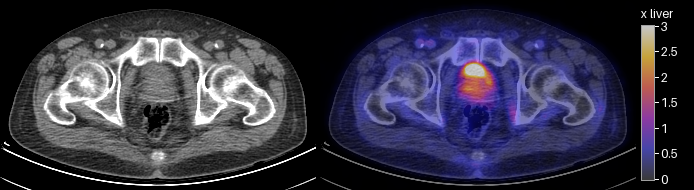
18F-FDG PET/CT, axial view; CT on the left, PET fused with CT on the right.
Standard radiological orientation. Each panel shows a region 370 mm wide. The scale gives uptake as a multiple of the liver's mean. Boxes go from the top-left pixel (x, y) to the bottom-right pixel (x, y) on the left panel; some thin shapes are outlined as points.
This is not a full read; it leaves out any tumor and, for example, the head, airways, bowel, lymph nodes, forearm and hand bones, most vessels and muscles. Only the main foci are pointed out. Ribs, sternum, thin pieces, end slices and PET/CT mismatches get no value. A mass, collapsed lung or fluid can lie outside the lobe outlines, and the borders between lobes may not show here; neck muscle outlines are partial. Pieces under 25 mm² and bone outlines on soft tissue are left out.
Pelvis.
Urinary bladder (142, 62) to (174, 85): peak over 3 x liver, where the scale ends. Left femoral artery: (214, 40) to (223, 48). The right femoral artery is at (95, 39) to (103, 47). The left femoral vein is at (203, 42) to (213, 51). Right femoral vein at (105, 40) to (115, 48). The left gluteus maximus is at (176, 127) to (273, 159), mean uptake 0.3 times the liver's. Right gluteus maximus, (41, 123) to (139, 162), mean uptake 0.3 times the liver's. The right gluteus medius is at (39, 93) to (42, 98). Left iliopsoas, (229, 48) to (254, 79), mean uptake 0.3 times the liver's. Right iliopsoas at (72, 46) to (92, 59). Left acetabulum, ischium and pubic bone, outline (165, 38) (180, 40) (206, 68) (211, 67) (205, 75) (204, 84) (222, 97) (227, 105) (210, 121) (194, 124) (198, 99) (197, 62) (190, 58) (183, 65) (176, 65) (161, 60) (161, 41), mean uptake 0.4 times the liver's. The right hip bone is at outline (141, 37) (154, 38) (157, 41) (157, 58) (140, 65) (133, 64) (128, 58) (123, 61) (119, 73) (118, 107) (122, 121) (119, 125) (85, 103) (112, 85) (112, 74) (104, 61) (116, 59) (133, 47), mean uptake 0.5 times the liver's. Coccyx or lowest sacrum at (152, 152) to (165, 159). Left femur, (210, 65) to (274, 124), mean uptake 0.2 times the liver's. Right femur, (44, 61) to (108, 123), mean uptake 0.3 times the liver's.